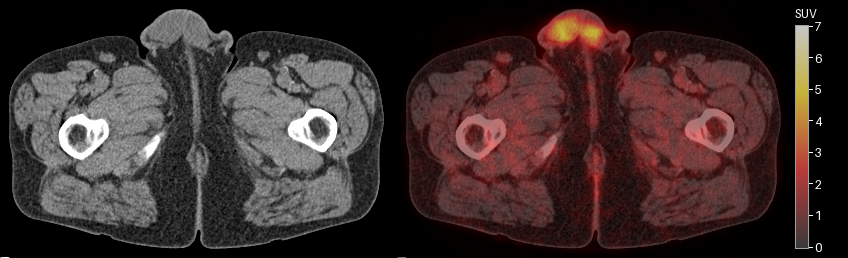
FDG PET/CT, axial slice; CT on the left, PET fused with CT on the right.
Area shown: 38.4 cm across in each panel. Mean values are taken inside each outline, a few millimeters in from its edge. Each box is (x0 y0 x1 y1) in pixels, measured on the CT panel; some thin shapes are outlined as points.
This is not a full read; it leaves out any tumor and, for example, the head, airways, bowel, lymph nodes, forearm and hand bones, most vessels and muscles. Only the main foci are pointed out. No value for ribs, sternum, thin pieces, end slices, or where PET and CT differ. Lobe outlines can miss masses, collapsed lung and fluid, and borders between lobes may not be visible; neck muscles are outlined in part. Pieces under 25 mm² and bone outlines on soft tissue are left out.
The slice passes through the pelvis.
Left gluteus maximus (250 169 347 222): SUVmean 0.8. The right gluteus maximus is at (45 177 154 222), SUVmean 0.7. Right ischium: (142 132 163 158). Left femur (288 108 336 151): SUVmean 1.3. Right femur (59 114 107 159): SUVmean 1.3.
There is a focus of increased uptake in the region below the hip bones, right of the midline (peak SUV 5.2 in this picture), at (157 21 178 40). There is a focus of increased uptake in the region below the hip bones, near the midline (peak SUV 5.1 in this picture), at (187 27 202 39).